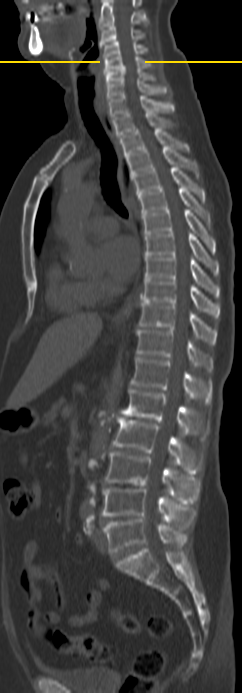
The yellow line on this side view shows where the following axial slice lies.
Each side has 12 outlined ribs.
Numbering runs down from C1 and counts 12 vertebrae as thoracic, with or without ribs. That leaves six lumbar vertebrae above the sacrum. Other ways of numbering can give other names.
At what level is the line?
The line runs through the body of C5.
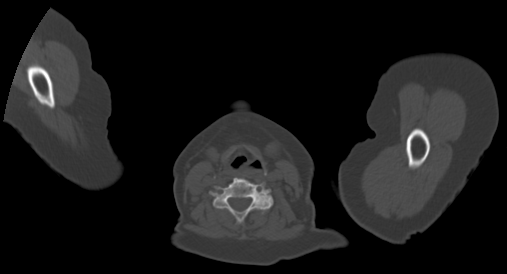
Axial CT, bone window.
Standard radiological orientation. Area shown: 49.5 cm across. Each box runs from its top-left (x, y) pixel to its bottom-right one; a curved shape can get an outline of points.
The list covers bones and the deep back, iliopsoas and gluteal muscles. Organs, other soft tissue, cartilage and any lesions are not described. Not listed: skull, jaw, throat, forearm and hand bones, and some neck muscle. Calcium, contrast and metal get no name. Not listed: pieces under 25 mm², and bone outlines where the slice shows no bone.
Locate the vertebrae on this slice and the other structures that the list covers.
C5 vertebra at (209, 178) to (273, 222). The left humerus is at (406, 127) to (430, 169). The right humerus is at (26, 62) to (54, 108). Left deep back muscles (part): (252, 217) to (265, 228).